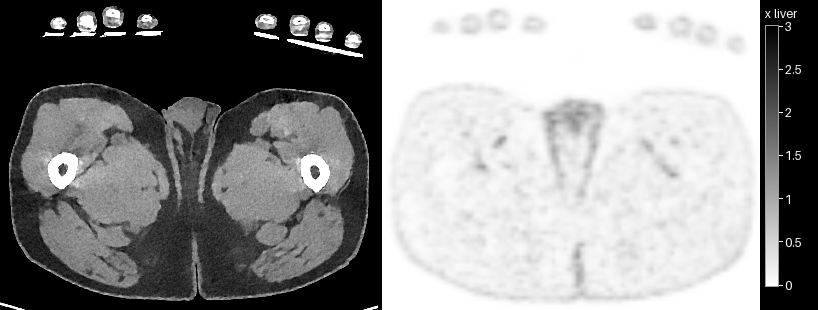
PET/CT with FDG, transverse slice; left: CT; right: PET, darker meaning more uptake.
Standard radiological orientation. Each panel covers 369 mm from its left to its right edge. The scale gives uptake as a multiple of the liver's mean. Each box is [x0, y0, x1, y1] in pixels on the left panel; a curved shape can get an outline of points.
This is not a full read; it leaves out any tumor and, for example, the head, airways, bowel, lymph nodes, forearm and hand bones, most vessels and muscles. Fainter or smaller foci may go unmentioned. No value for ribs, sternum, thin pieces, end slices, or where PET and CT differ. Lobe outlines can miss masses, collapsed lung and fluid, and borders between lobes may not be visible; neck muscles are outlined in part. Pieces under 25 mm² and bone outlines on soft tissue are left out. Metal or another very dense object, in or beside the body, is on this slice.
Upper thighs.
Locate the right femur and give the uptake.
At [47, 151, 78, 189]; mean uptake 0.1 times the liver's.
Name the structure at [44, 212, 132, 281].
Right gluteus maximus, mean uptake 0.2 times the liver's.
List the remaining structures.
Left femur: [300, 153, 330, 192]; mean uptake 0.1 times the liver's
Left gluteus maximus: [262, 205, 340, 276]; mean uptake 0.2 times the liver's